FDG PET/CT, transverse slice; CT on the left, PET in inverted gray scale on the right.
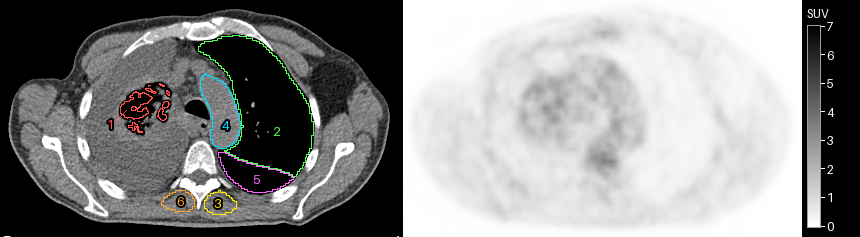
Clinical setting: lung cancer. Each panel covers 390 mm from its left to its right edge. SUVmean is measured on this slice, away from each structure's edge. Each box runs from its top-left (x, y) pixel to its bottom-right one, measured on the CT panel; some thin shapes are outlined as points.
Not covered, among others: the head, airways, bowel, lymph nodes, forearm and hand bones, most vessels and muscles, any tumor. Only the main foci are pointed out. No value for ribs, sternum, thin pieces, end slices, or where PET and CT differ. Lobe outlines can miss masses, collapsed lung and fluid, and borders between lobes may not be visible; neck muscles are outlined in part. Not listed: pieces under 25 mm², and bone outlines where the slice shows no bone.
Chest.
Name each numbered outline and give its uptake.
1: right upper lobe
2: left upper lobe, SUVmean 0.3
3: left deep back muscles, SUVmean 0.9
4: aorta, SUVmean 1.5
5: left lower lobe, SUVmean 0.4
6: right deep back muscles, SUVmean 0.8
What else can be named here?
Left scapula: outline (340, 143) (351, 143) (353, 149) (336, 161) (328, 178) (305, 199) (300, 218) (295, 218) (294, 215) (302, 199) (330, 171) (336, 147)
Right scapula: outline (44, 136) (59, 140) (66, 169) (105, 209) (105, 215) (86, 208) (86, 194) (67, 174) (59, 155) (44, 146); SUVmean 1.1
Sternum: (183, 21) to (219, 40)
Vertebra: (184, 141) to (216, 172) and outline (183, 180) (188, 180) (195, 186) (205, 186) (210, 181) (217, 181) (219, 186) (210, 189) (200, 200) (198, 206) (197, 197) (189, 189) (180, 185); SUVmean 2.6
Right ribs: (124, 32) to (151, 55) and (80, 93) to (91, 117) and (78, 138) to (88, 159) and (100, 180) to (125, 198)
Left ribs: (245, 24) to (272, 51) and (310, 98) to (319, 126) and (306, 150) to (317, 171) and (270, 186) to (294, 202)
There is a focus of increased uptake at the edge of the right upper lobe (peak SUV 3.0 in this picture), at (140, 105) to (147, 113). There is a focus of increased uptake in the chest, right of the midline, next to the right upper lobe (peak SUV 2.9 in this picture), at (153, 97) to (160, 106). Focal uptake in the chest, right of the midline, next to the right upper lobe, at (148, 115) to (154, 121): peak SUV 2.8 in this picture. There is a focus of increased uptake in the chest, right of the midline, next to the right upper lobe (peak SUV 2.7 in this picture), at (132, 86) to (137, 92).